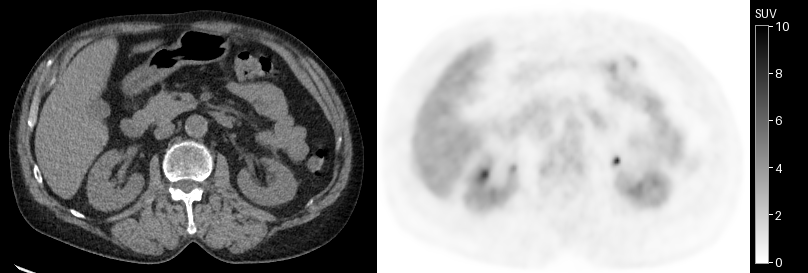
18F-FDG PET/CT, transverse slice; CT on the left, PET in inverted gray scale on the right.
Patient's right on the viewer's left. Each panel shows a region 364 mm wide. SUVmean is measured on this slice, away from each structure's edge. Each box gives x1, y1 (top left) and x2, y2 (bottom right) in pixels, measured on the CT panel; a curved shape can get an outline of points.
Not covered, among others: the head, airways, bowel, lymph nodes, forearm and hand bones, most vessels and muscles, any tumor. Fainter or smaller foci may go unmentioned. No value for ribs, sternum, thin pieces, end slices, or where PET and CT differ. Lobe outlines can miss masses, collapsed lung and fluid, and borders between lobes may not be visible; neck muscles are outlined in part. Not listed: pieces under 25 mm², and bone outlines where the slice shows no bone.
The slice passes through the abdomen.
The gallbladder is at x1=87 y1=98 x2=109 y2=117, SUVmean 0.7. The left kidney is at x1=238 y1=157 x2=297 y2=205, SUVmean 3.0. The right kidney is at x1=87 y1=149 x2=143 y2=210, SUVmean 3.3. Liver, x1=35 y1=38 x2=117 y2=197 and x1=133 y1=41 x2=159 y2=51, SUVmean 2.9. Pancreas x1=138 y1=92 x2=183 y2=122: SUVmean 1.9. Stomach, x1=124 y1=31 x2=228 y2=91, SUVmean 0.9. Aorta x1=186 y1=114 x2=206 y2=137: SUVmean 1.9. Inferior vena cava x1=153 y1=121 x2=174 y2=139: SUVmean 1.9. The left deep back muscles are at x1=195 y1=201 x2=260 y2=249, SUVmean 0.6. Right deep back muscles x1=115 y1=203 x2=185 y2=251: SUVmean 0.6. Left psoas x1=215 y1=156 x2=229 y2=188: SUVmean 0.6. Right psoas at x1=149 y1=159 x2=160 y2=190. The vertebra is at x1=163 y1=142 x2=212 y2=181 and outline 171,189 186,194 194,190 201,192 199,199 193,200 190,205 194,232 188,231 189,217 185,202 182,199 174,199, SUVmean 1.9. The right ribs are at x1=34 y1=166 x2=40 y2=182 and x1=71 y1=211 x2=82 y2=217.
Increased uptake in or close to the left kidney lies at x1=236 y1=157 x2=242 y2=164 and x1=255 y1=184 x2=264 y2=193; brightest of these: peak SUV 8.6 in this picture. On PET there is increased uptake at x1=99 y1=168 x2=111 y2=185, in or next to the right kidney (peak SUV 7.5 in this picture).